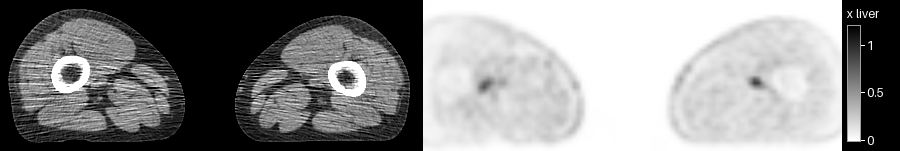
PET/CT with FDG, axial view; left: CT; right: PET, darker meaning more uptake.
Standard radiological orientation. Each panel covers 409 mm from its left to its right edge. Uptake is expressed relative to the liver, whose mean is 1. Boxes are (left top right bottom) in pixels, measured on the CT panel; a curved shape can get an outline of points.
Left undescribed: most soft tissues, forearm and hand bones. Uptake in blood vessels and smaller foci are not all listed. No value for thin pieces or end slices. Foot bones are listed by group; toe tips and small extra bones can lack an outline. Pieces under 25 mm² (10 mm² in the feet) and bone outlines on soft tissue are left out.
The slice passes through the thighs.
[{"structure": "left femur", "location": "(328 60 365 96)", "uptake": "about 0.2 x liver"}, {"structure": "right femur", "location": "(51 55 89 93)", "uptake": "about 0.3 x liver"}]